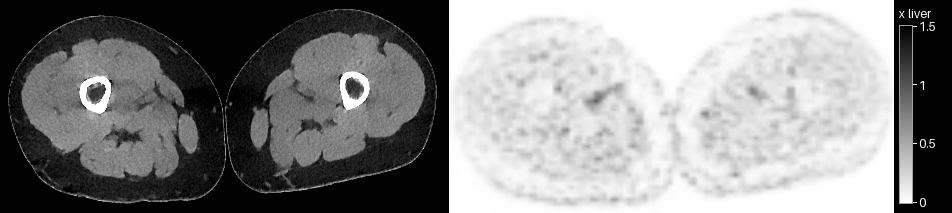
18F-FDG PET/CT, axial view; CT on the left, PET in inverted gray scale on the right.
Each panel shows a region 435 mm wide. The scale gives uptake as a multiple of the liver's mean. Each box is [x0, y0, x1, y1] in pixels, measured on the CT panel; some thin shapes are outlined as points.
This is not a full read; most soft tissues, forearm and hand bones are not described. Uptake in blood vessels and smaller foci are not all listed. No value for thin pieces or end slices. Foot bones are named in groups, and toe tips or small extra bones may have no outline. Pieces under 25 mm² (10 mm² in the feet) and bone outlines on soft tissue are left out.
Thigh level.
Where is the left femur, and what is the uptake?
At [339, 70, 370, 109]; mean uptake 0.1 times the liver's.
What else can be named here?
Right femur: [79, 74, 111, 113]; mean uptake 0.1 times the liver's